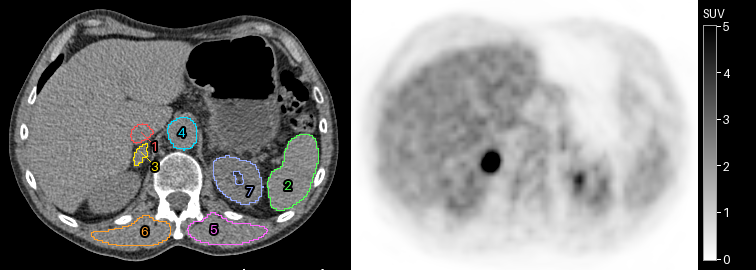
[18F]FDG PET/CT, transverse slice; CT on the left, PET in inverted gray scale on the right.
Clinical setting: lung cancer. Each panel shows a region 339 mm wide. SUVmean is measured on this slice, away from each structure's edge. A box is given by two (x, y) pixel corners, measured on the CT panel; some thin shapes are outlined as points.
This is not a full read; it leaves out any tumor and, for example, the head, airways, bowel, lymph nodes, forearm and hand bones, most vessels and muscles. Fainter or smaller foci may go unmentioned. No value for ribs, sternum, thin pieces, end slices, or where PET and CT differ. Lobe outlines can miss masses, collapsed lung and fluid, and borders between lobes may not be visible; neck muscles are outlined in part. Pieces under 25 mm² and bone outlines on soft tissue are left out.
Abdomen.
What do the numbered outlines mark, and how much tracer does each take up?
1: inferior vena cava, SUVmean about 2.0, similar to the liver
2: spleen, SUVmean about 1.6, below the liver
3: right adrenal gland, overlapped by the focus
4: aorta, SUVmean about 1.8, similar to the liver
5: left deep back muscles, SUVmean about 0.7
6: right deep back muscles, SUVmean about 0.6
7: left kidney, SUVmean about 2.3, similar to the liver
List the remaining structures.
Left adrenal gland: (208, 134)-(216, 148)
Right kidney: (88, 171)-(139, 213); SUVmean about 2.4, similar to the liver
Liver: (28, 38)-(192, 211); SUVmean about 2.1
Right lower lobe: (39, 57)-(59, 88)
Stomach: (185, 35)-(278, 151); SUVmean about 0.4, well below the liver
Right psoas: (147, 183)-(152, 193)
Vertebrae (parts of two levels): (154, 152)-(202, 220) and (162, 208)-(193, 237); SUVmean about 1.7
Right ribs: (28, 88)-(36, 103) and (20, 124)-(27, 137) and (26, 171)-(35, 188) and (59, 214)-(76, 225) and (114, 215)-(130, 224)
Left ribs: (314, 88)-(323, 102) and (319, 118)-(326, 131) and (316, 168)-(324, 185) and (277, 211)-(293, 220) and (225, 212)-(241, 219)
On PET there is increased uptake at (225, 176)-(230, 183), in or next to the left kidney (peak SUV 4.6 in this picture).
A focus of increased uptake lies over the right adrenal gland, at (130, 150)-(148, 172); peak over SUV 5, where the scale ends.